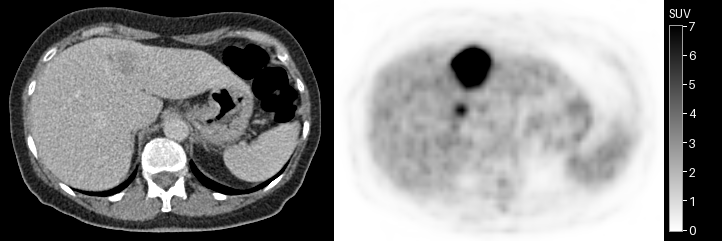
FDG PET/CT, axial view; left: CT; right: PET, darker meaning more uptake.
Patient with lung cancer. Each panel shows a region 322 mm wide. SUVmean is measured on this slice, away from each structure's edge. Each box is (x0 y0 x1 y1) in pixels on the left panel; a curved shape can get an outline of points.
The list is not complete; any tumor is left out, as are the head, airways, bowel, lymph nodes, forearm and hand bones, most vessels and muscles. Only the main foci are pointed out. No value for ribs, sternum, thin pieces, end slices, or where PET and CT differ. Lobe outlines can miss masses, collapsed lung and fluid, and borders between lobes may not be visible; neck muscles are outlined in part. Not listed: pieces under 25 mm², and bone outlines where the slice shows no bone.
Level of the lung bases and upper abdomen.
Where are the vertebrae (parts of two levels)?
At (142 138 185 199) and (152 186 180 211).
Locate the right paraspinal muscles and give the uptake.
At (100 190 159 217); mean SUV 0.8.
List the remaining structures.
Right ribs: (45 49 56 60) and (29 81 34 94) and (28 135 36 155) and (60 183 73 194) and (109 193 122 200)
Lower lobe of the right lung: (100 190 114 195) and (120 175 133 189)
Lower lobe of the left lung: outline 191,164 208,180 239,192 228,194 227,192 209,188 192,171
Spleen: (223 121 299 182); mean SUV 2.3
Aorta: (163 118 188 140); mean SUV 2.0
Left paraspinal muscles: (174 192 231 216); mean SUV 0.7
Right adrenal: (131 132 134 151)
IVC: (128 113 151 131); mean SUV 2.0
Stomach with its contents: (189 86 253 143); mean SUV 2.0
Liver: (31 38 247 191); mean SUV 2.3
Left ribs: (279 55 287 62) and (297 78 302 89) and (303 121 308 137) and (266 175 282 188) and (213 193 225 199)
Further areas of uptake in the abdomen or pelvis: (115 45 159 91) and (120 103 133 117); brightest of these: peak above the display maximum of SUV 7.